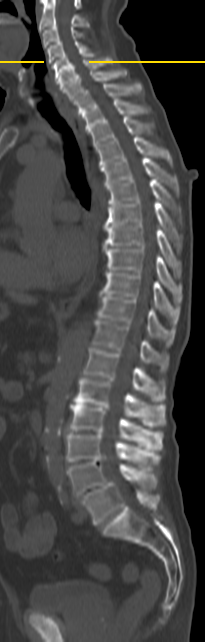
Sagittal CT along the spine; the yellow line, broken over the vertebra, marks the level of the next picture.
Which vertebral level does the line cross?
The line crosses the C5 vertebral body.
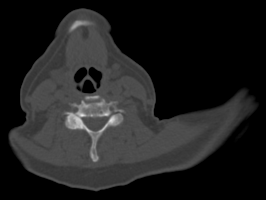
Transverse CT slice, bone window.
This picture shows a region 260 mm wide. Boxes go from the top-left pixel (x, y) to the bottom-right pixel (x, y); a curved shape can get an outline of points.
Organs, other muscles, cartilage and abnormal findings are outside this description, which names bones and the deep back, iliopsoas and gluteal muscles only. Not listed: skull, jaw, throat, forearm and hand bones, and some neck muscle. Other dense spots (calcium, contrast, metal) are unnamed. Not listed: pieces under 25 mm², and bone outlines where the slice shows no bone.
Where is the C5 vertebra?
At (64, 99) to (123, 116) and (66, 122) to (76, 128).
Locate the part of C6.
Outline (115, 114) (120, 114) (122, 121) (103, 129) (96, 142) (97, 159) (93, 161) (90, 156) (92, 137) (85, 128) (66, 121) (67, 117) (79, 117) (90, 131) (99, 131).
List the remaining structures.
Left deep back muscles (part): (101, 137) to (122, 158)
Right deep back muscles (part): (63, 142) to (83, 158)
Part of C4: (86, 96) to (99, 99)